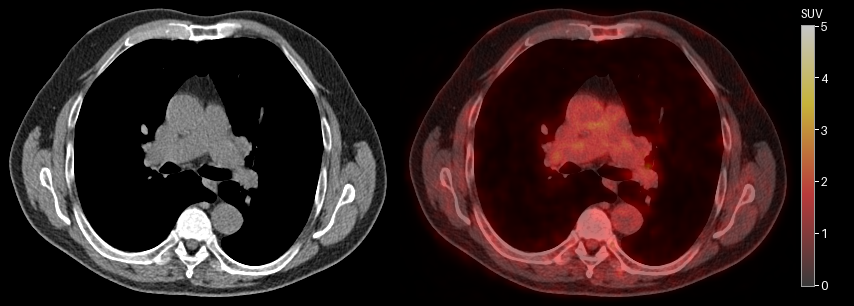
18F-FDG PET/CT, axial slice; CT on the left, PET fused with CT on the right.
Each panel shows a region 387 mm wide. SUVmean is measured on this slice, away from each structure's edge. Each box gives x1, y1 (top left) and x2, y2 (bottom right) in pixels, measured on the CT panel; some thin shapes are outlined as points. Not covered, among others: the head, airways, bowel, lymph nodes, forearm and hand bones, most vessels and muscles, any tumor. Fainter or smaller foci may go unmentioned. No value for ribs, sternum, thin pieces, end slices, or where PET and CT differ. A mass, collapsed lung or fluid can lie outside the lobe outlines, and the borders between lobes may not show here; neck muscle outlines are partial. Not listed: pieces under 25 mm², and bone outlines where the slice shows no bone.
Chest.
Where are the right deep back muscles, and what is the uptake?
At x1=144 y1=259 x2=184 y2=278; SUVmean 1.1.
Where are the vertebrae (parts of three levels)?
At x1=176 y1=210 x2=210 y2=241 and x1=176 y1=243 x2=186 y2=255 and x1=196 y1=246 x2=207 y2=258 and x1=158 y1=253 x2=169 y2=262 and x1=179 y1=256 x2=203 y2=270 and x1=187 y1=271 x2=192 y2=276.
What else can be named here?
Left deep back muscles: x1=194 y1=263 x2=230 y2=284; SUVmean 1.1
Sternum: x1=186 y1=23 x2=225 y2=39
Pulmonary artery: outline 208,103 217,103 224,109 227,135 243,164 257,173 257,184 245,187 230,168 214,159 209,150 184,161 154,161 154,149 177,140 197,125; SUVmean 1.8
Right scapula: outline 42,168 47,168 50,172 58,207 68,222 58,215 53,194 41,182 40,172
Aorta: x1=167 y1=94 x2=203 y2=127 and x1=211 y1=202 x2=243 y2=235; SUVmean 1.6
Left ribs: x1=285 y1=51 x2=315 y2=92 and x1=321 y1=119 x2=330 y2=150 and x1=315 y1=169 x2=326 y2=218 and outline 213,237 228,257 248,266 267,265 288,251 297,250 275,272 257,275 232,273 225,270 209,249
Left scapula: outline 347,184 354,189 352,200 337,209 331,226 325,232 314,236 329,223
Right upper lobe: x1=74 y1=40 x2=206 y2=212; SUVmean 0.4
Right ribs: x1=99 y1=45 x2=126 y2=72 and x1=68 y1=97 x2=81 y2=125 and x1=65 y1=146 x2=73 y2=187 and outline 74,211 84,217 90,229 107,245 122,253 151,250 173,231 176,242 146,264 108,258 88,241
Right lower lobe: x1=85 y1=171 x2=210 y2=250; SUVmean 0.4
Left lower lobe: x1=219 y1=179 x2=314 y2=264; SUVmean 0.5
Left upper lobe: x1=199 y1=39 x2=321 y2=190; SUVmean 0.4